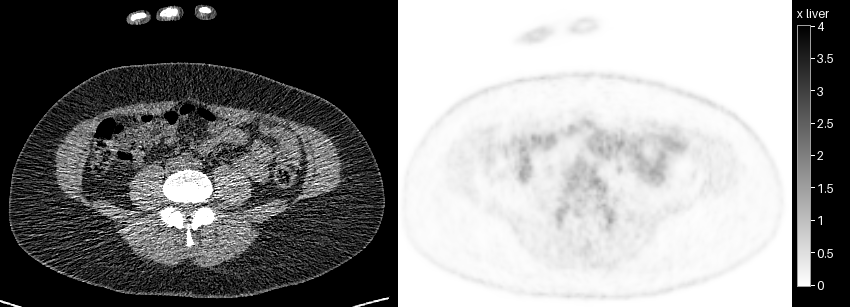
FDG PET/CT, axial view; left: CT; right: PET, darker meaning more uptake.
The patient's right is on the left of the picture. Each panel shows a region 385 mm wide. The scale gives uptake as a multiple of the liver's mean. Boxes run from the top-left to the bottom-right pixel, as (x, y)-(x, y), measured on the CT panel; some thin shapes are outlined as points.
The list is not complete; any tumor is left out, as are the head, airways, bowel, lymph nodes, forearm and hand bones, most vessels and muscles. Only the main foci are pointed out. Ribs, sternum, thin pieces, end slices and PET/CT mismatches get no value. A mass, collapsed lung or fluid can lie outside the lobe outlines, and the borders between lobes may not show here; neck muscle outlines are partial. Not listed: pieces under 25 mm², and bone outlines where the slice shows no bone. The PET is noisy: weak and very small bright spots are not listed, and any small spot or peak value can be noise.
Abdomen.
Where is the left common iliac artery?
At (192, 159)-(201, 166).
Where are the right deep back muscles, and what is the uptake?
At (122, 220)-(183, 262); mean uptake 0.3 times the liver's.
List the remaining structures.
Vertebrae (parts of two levels): (164, 170)-(212, 202) and (161, 207)-(173, 220) and (200, 209)-(214, 219) and (167, 212)-(181, 228) and (192, 212)-(210, 229) and (187, 234)-(192, 245); mean uptake 0.9 times the liver's
Left deep back muscles: (196, 218)-(254, 263); mean uptake 0.3 times the liver's
Left psoas: (213, 166)-(249, 203); mean uptake 0.3 times the liver's
Right psoas: (128, 164)-(163, 208); mean uptake 0.3 times the liver's
Right common iliac artery: (179, 152)-(191, 162)